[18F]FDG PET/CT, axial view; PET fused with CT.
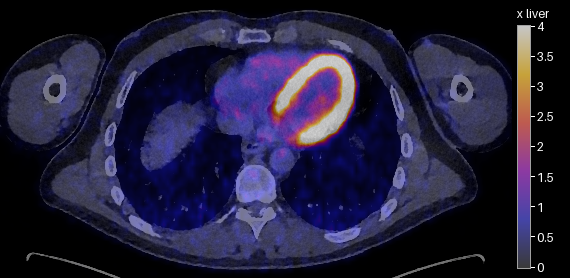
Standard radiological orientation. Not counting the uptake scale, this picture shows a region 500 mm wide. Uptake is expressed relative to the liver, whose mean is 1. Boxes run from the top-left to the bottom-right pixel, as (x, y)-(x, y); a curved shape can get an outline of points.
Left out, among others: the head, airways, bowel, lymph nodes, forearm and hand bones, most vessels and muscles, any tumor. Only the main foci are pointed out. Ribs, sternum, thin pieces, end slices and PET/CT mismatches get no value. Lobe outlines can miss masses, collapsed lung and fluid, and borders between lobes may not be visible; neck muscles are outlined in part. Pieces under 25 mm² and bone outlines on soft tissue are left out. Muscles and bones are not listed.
Lower chest and upper abdomen.
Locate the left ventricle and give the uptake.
At (283, 61)-(347, 127); mean uptake 1.6 times the liver's.
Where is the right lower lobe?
At (115, 114)-(241, 230).
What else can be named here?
Left upper lobe: (350, 73)-(398, 136); mean uptake 0.3 times the liver's
Myocardium: outline (326, 54) (342, 55) (353, 69) (350, 105) (342, 117) (322, 133) (311, 137) (298, 136) (291, 128) (307, 128) (338, 107) (348, 85) (345, 64) (328, 60) (309, 71) (287, 101) (282, 117) (277, 113) (275, 97) (297, 69); above 4 times the liver's mean, the top of the scale
Right ventricle: (240, 49)-(323, 100); mean uptake 1.1 times the liver's
Right middle lobe: (121, 45)-(229, 121)
Right atrium: (215, 74)-(263, 121); mean uptake 0.8 times the liver's
Inferior vena cava: (218, 113)-(252, 135)
Aorta: (270, 150)-(294, 172); mean uptake 0.8 times the liver's
Liver: (141, 107)-(203, 170)
Left lower lobe: (281, 128)-(401, 230)